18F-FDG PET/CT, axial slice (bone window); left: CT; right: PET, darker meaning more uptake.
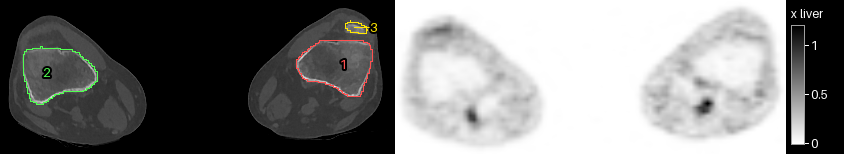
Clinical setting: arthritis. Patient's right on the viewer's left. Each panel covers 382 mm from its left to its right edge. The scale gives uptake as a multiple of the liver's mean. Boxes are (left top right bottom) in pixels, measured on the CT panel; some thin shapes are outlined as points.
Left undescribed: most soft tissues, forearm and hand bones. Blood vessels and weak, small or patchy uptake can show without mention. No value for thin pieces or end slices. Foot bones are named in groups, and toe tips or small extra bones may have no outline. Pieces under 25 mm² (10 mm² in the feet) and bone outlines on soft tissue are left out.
Level of the knees.
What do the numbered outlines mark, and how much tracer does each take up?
1: left femur, about 0.1 x liver
2: right femur, about 0.1 x liver
3: left kneecap